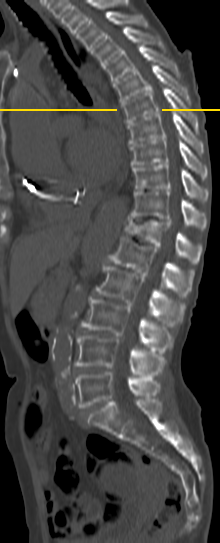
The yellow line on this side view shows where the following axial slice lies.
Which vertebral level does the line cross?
Level: T7.
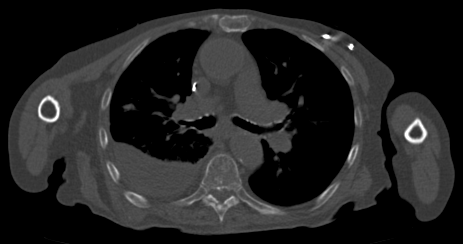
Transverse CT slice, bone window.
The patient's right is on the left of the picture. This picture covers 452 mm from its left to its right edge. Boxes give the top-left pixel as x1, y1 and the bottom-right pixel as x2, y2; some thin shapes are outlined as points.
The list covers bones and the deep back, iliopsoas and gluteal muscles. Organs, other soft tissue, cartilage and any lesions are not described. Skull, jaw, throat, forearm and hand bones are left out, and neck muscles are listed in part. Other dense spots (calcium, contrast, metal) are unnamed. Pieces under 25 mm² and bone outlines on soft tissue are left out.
Structures:
- T7 vertebra: x1=203 y1=154 x2=240 y2=189 and x1=204 y1=199 x2=237 y2=220
- Part of T8: x1=224 y1=196 x2=237 y2=203 and x1=206 y1=195 x2=217 y2=201
- Left 3rd rib: x1=304 y1=36 x2=323 y2=50
- Left 4th rib: x1=341 y1=67 x2=353 y2=84
- Left 5th rib: x1=355 y1=108 x2=360 y2=126
- Left 6th rib: x1=347 y1=145 x2=357 y2=167
- Left 7th rib: x1=310 y1=184 x2=337 y2=211
- Left 8th rib: outline 240,187 256,201 283,212 268,214 252,207 239,198 237,190
- Right 3rd rib: x1=124 y1=41 x2=146 y2=66
- Right 4th rib: x1=101 y1=90 x2=111 y2=109
- Right 5th rib: x1=100 y1=128 x2=106 y2=147
- Right 6th rib: x1=107 y1=162 x2=119 y2=183
- Right 7th rib: x1=126 y1=192 x2=148 y2=206
- Right 8th rib: x1=174 y1=185 x2=205 y2=205
- Sternum: x1=218 y1=16 x2=249 y2=31
- Left humerus: x1=404 y1=117 x2=427 y2=144
- Right humerus: x1=38 y1=95 x2=59 y2=122
- Left deep back muscles: x1=226 y1=208 x2=262 y2=224
- Right deep back muscles: x1=180 y1=207 x2=216 y2=223